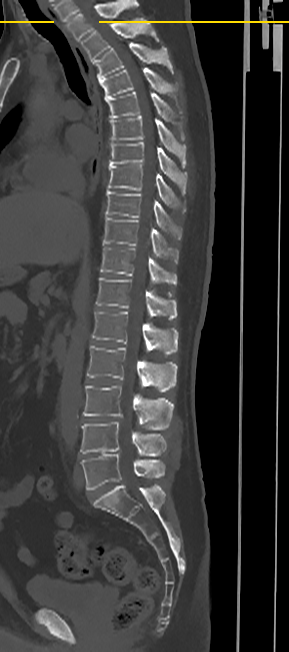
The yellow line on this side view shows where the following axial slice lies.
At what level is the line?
The line crosses the T1 vertebral body.
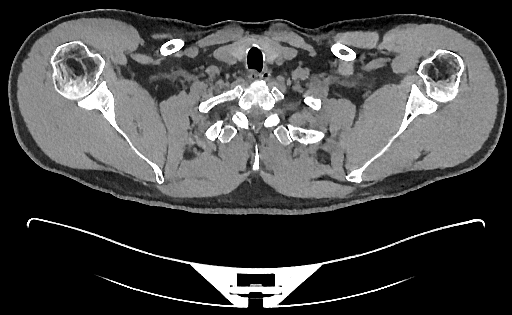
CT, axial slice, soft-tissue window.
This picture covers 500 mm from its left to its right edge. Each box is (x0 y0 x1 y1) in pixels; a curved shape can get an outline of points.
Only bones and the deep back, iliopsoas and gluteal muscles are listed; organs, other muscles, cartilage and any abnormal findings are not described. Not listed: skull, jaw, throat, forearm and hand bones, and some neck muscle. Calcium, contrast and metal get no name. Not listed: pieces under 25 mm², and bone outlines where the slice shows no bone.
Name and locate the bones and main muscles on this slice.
On this slice:
T1 vertebra: (239 88 275 110)
Part of T2: (265 116 291 144) and (218 124 240 141) and (252 134 258 172) and (233 113 248 124)
Left 1st rib: (303 97 321 109) and (272 88 284 98)
Left 2nd rib: (285 124 325 144)
Right 1st rib: outline 238,87 240,92 236,97 224,100 207,111 198,110 198,105 201,102
Right 2nd rib: (204 120 223 139)
Left clavicle: (328 41 354 58)
Right clavicle: (163 36 186 54)
Left humerus: (421 50 463 101)
Right humerus: (52 41 103 98)
Left scapula: outline 416,84 435,99 436,109 414,118 386,152 364,170 360,180 348,180 353,171 360,170 374,159 396,137
Right scapula: outline 98,81 105,81 111,93 114,121 120,132 141,156 157,167 162,183 156,181 152,168 133,152 99,110 84,109 78,104 78,99 88,95
Left deep back muscles: (260 136 290 172)
Right deep back muscles: (220 134 251 172)